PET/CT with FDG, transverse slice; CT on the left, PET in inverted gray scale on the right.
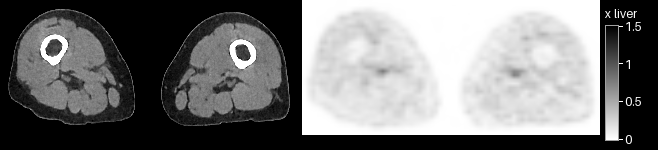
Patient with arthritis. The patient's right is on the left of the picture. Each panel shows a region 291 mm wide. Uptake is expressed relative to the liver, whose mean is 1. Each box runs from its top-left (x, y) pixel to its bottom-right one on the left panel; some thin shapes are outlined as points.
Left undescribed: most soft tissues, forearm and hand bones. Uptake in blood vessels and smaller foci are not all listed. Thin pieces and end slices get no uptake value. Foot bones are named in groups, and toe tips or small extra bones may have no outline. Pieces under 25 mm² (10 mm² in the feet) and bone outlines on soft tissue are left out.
The slice passes through the thighs.
On this slice:
Left femur: (229, 37) to (256, 68); mean uptake 0.1 times the liver's
Right femur: (40, 32) to (67, 64); mean uptake 0.1 times the liver's